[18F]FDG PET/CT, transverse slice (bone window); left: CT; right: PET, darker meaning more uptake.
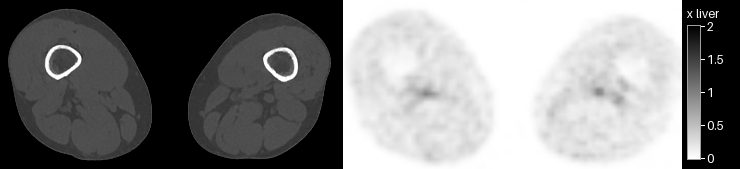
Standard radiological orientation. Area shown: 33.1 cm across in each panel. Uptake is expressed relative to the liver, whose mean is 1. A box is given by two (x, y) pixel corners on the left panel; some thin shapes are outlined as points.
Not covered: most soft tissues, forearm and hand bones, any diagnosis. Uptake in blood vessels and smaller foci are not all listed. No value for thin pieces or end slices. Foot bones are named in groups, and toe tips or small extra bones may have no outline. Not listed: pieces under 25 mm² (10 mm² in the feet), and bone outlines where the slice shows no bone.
The slice passes through the thighs.
Left femur (263, 46)-(297, 80): about 0.1 x liver. The right femur is at (43, 43)-(81, 79), about 0.1 x liver.